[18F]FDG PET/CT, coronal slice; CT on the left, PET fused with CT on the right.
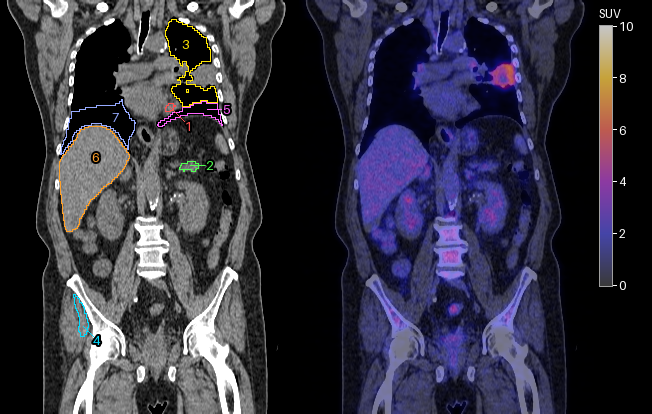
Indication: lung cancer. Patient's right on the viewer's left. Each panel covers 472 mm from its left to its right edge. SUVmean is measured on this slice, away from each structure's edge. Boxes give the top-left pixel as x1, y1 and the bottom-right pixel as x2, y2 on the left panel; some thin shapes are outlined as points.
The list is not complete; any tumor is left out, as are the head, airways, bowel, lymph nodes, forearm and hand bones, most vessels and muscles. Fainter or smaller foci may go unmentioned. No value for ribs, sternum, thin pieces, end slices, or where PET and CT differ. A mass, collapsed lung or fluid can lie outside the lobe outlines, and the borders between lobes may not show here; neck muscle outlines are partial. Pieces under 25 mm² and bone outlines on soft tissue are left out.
The plane lies in the middle of the trunk.
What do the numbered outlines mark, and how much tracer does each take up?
1: heart muscle
2: pancreas, mean SUV 2.1
3: upper lobe of the left lung, mean SUV 0.5
4: right gluteus minimus, mean SUV 0.9
5: lower lobe of the left lung, mean SUV 0.4
6: liver, mean SUV 2.4
7: lower lobe of the right lung, mean SUV 0.4
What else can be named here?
Left adrenal: x1=165 y1=169 x2=175 y2=179
Right adrenal: x1=119 y1=165 x2=131 y2=181
Left kidney: x1=176 y1=180 x2=207 y2=231; mean SUV 2.3
Right kidney: x1=96 y1=189 x2=122 y2=239; mean SUV 2.2
Middle lobe of the right lung: x1=71 y1=82 x2=121 y2=110; mean SUV 0.4
Upper lobe of the right lung: x1=73 y1=21 x2=129 y2=91; mean SUV 0.4
Spleen: x1=215 y1=135 x2=227 y2=153; mean SUV 1.8
Stomach with its contents: x1=157 y1=129 x2=178 y2=154; mean SUV 1.8
Left lobe of the thyroid: x1=150 y1=4 x2=157 y2=25
Right lobe of the thyroid: x1=134 y1=0 x2=139 y2=20
Left atrium: x1=126 y1=81 x2=164 y2=115; mean SUV 1.6
Aorta: x1=143 y1=155 x2=159 y2=203 and x1=146 y1=36 x2=165 y2=50; mean SUV 1.8
Left iliac vein: x1=151 y1=277 x2=167 y2=291 and x1=174 y1=302 x2=180 y2=312; mean SUV 1.5
Right iliac vein: outline 137,275 140,279 139,284 129,306 127,303 129,302 130,290 132,289 134,279
Portal or splenic vein: x1=171 y1=163 x2=178 y2=166
Pulmonary artery: x1=116 y1=56 x2=169 y2=83; mean SUV 1.5
Left gluteus medius: x1=228 y1=281 x2=242 y2=332; mean SUV 0.8
Right gluteus medius: x1=60 y1=292 x2=76 y2=344; mean SUV 0.9
Left gluteus minimus: x1=217 y1=292 x2=229 y2=336; mean SUV 0.9
Left iliopsoas muscle: outline 167,229 170,229 175,234 178,246 187,260 194,296 202,294 216,275 220,274 220,286 217,293 203,310 194,317 188,316 183,303 177,297 172,286 168,254 170,242 166,233; mean SUV 0.7
Right iliopsoas muscle: outline 127,232 131,232 133,268 131,289 129,290 129,297 117,319 110,321 89,299 85,293 84,283 96,290 105,300 111,299 113,268; mean SUV 0.8
Left iliac bone and acetabulum: outline 226,266 237,274 237,278 235,280 233,278 222,292 216,314 212,320 213,332 196,332 189,342 186,341 187,351 183,353 183,333 191,320 202,313 214,299 221,286 221,275; mean SUV 1.6
Left ischiopubic ramus: x1=168 y1=365 x2=175 y2=381
Right iliac bone and acetabulum: outline 73,274 78,275 86,297 98,312 117,326 122,333 125,343 124,355 121,353 120,345 118,346 111,338 96,338 93,336 92,322 85,310 85,305 80,301 73,288 66,284 66,281; mean SUV 1.6
Right ischiopubic ramus: x1=136 y1=365 x2=143 y2=381
Left clavicle: x1=188 y1=2 x2=196 y2=10
Right clavicle: x1=97 y1=2 x2=106 y2=12
Left femur: x1=188 y1=332 x2=240 y2=413; mean SUV 0.7
Right femur: outline 99,335 113,335 115,337 118,345 117,355 114,359 102,362 93,375 90,413 73,413 76,397 85,381 88,367 90,366 91,343; mean SUV 0.7
Left humerus: x1=230 y1=0 x2=253 y2=18; mean SUV 0.5
Right humerus: x1=43 y1=0 x2=67 y2=16; mean SUV 0.6
Vertebrae (parts of four levels): x1=142 y1=217 x2=154 y2=220 and x1=134 y1=223 x2=163 y2=244 and x1=135 y1=247 x2=167 y2=265 and x1=137 y1=272 x2=163 y2=276; mean SUV 3.2
Right ribs: x1=104 y1=19 x2=112 y2=25 and x1=87 y1=28 x2=94 y2=35 and x1=76 y1=39 x2=82 y2=46 and x1=71 y1=51 x2=75 y2=59 and x1=69 y1=64 x2=73 y2=72 and x1=68 y1=77 x2=72 y2=85 and x1=68 y1=94 x2=72 y2=106 and x1=64 y1=118 x2=67 y2=128 and x1=56 y1=144 x2=60 y2=153 and x1=55 y1=180 x2=58 y2=188
Left ribs: x1=179 y1=19 x2=187 y2=23 and x1=195 y1=26 x2=204 y2=31 and x1=207 y1=36 x2=213 y2=40 and x1=212 y1=45 x2=217 y2=51 and x1=214 y1=58 x2=218 y2=66 and x1=216 y1=73 x2=220 y2=81 and x1=218 y1=90 x2=221 y2=102 and x1=221 y1=112 x2=226 y2=123 and x1=229 y1=139 x2=232 y2=149 and x1=235 y1=170 x2=239 y2=179
On PET there is increased uptake at x1=106 y1=199 x2=111 y2=201, in or next to the right kidney (SUV up to 4.8 here).
Focal uptake in the chest, left of the midline, next to the upper lobe of the left lung, at x1=191 y1=62 x2=216 y2=89: SUV up to 6.4 here.
There is also increased uptake at x1=153 y1=305 x2=154 y2=310 (SUV up to 4.4 here), outside the named organs.